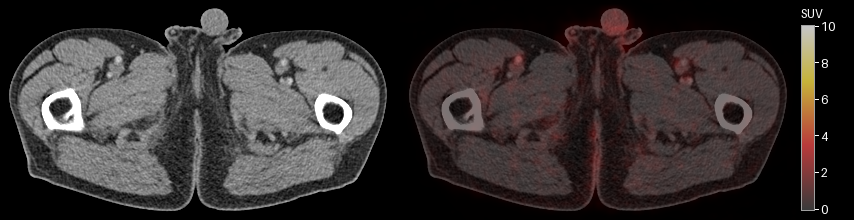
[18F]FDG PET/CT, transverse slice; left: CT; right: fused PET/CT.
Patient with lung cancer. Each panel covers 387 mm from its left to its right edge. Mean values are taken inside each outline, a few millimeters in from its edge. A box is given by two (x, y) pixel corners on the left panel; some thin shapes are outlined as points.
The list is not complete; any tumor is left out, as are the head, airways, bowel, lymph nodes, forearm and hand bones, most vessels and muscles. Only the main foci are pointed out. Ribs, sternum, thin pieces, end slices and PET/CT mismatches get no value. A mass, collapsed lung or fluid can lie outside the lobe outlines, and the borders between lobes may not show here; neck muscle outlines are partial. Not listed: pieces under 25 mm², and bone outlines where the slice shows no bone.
Upper thighs.
[{"structure": "left gluteus maximus", "location": "(229, 140)-(337, 193)", "uptake": "mean SUV 0.4"}, {"structure": "right gluteus maximus", "location": "(52, 138)-(166, 193)", "uptake": "mean SUV 0.3"}, {"structure": "left femur", "location": "(315, 93)-(351, 133)", "uptake": "mean SUV 0.3"}, {"structure": "right femur", "location": "(42, 88)-(83, 130)", "uptake": "mean SUV 0.3"}]